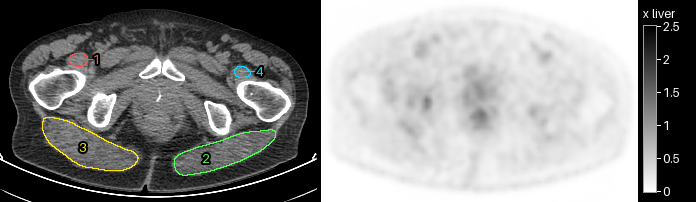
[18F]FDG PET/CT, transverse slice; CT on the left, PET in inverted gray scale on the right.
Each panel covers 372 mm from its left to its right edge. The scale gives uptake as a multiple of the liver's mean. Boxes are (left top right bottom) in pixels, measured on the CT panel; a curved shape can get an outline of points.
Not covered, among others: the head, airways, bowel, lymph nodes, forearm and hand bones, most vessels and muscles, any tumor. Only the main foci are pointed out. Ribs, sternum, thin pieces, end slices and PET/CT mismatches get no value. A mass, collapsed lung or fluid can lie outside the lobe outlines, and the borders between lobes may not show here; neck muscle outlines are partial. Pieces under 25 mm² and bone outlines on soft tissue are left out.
Pelvis.
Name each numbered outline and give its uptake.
1: right iliopsoas muscle, about 0.4 x liver
2: left gluteus maximus, about 0.3 x liver
3: right gluteus maximus, about 0.3 x liver
4: left iliopsoas muscle
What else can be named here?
Left ischium: (204 101 230 134); about 0.6 x liver
Left pubis: (162 59 184 81); about 0.5 x liver
Right ischium: (88 93 115 127); about 0.7 x liver
Right body of the pubic bone: (139 59 160 78)
Left femur: (236 80 290 121); about 0.2 x liver
Right femur: (29 69 86 109); about 0.3 x liver